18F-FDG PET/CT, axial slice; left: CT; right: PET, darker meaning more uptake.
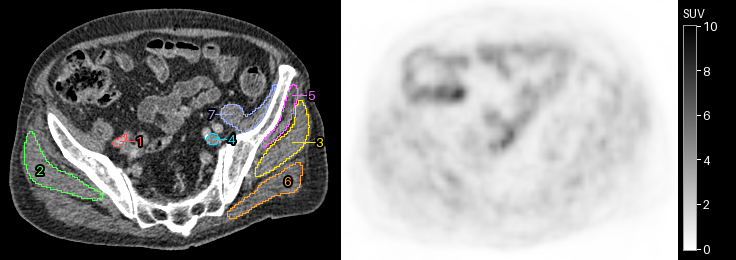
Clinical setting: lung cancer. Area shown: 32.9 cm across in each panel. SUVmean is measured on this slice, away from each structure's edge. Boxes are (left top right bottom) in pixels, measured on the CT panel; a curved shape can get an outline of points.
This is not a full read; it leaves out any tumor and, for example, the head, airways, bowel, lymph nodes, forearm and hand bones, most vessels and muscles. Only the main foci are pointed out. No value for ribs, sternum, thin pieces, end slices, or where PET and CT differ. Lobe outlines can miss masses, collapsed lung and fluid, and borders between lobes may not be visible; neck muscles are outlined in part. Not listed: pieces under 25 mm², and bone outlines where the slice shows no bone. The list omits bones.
The slice passes through the pelvis.
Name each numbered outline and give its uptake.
1: right iliac artery
2: right gluteus medius, SUVmean 1.8
3: left gluteus medius, SUVmean 1.7
4: left iliac vein
5: left gluteus minimus, SUVmean 1.7
6: left gluteus maximus, SUVmean 1.0
7: left iliopsoas, SUVmean 1.4
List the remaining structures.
Left iliac artery: (214 124 222 132)
Right iliac vein: (120 144 131 153)
Right gluteus maximus: (33 188 140 233); SUVmean 1.1
Right gluteus minimus: outline 36,120 43,122 52,143 83,175 52,160 36,133; SUVmean 1.5
Right iliopsoas: (55 111 111 150); SUVmean 1.5
There is increased uptake outside the named organs at (92 85 123 101), (160 128 173 147) and (75 90 88 96) (brightest of these: peak SUV 7.8 in this picture).